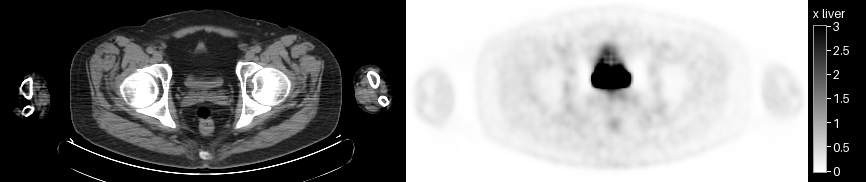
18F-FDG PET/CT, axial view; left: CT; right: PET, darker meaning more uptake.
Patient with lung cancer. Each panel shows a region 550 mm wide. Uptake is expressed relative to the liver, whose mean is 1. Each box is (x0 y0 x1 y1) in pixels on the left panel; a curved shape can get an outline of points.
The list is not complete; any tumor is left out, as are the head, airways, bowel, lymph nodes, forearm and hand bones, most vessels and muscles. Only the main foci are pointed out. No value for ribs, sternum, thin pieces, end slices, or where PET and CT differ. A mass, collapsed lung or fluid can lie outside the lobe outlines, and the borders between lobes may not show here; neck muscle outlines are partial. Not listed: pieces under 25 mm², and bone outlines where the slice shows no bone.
Pelvic level.
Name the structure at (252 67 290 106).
Left femur, mean uptake 0.1 times the liver's.
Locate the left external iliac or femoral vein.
At (245 50 254 60).
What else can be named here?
Left external iliac or femoral artery: (253 46 260 52)
Right femur: (120 72 157 108); mean uptake 0.2 times the liver's
Right gluteus minimus: outline 112,69 113,91 125,108 117,105 106,90 106,79
Right external iliac or femoral artery: (146 48 153 53)
Right gluteus medius: (89 58 109 107); mean uptake 0.3 times the liver's
Left gluteus maximus: outline 313,99 316,103 313,117 294,133 263,147 232,154 223,153 226,147 236,141 279,125; mean uptake 0.2 times the liver's
Left gluteus medius: (300 67 316 106)
Right external iliac or femoral vein: (153 52 162 61)
Left gluteus minimus: (292 65 302 99)
Left hip bone around the acetabulum: (236 62 272 127); mean uptake 0.5 times the liver's
Right gluteus maximus: outline 96,108 103,109 154,135 179,143 187,150 187,154 183,156 153,150 111,134 96,121 94,116; mean uptake 0.3 times the liver's
Urinary bladder: (185 78 221 88); peak above 3 times the liver's mean, the top of the scale
Right hip bone around the acetabulum: (137 64 174 127); mean uptake 0.4 times the liver's
Coccyx or lowest sacrum: (200 151 209 158)
Right iliopsoas: (124 43 150 64); mean uptake 0.4 times the liver's
Left iliopsoas: (257 41 286 64); mean uptake 0.3 times the liver's
On PET there is increased uptake at (185 49 224 91), in or next to the urinary bladder (peak above 3 times the liver's mean, the top of the scale).